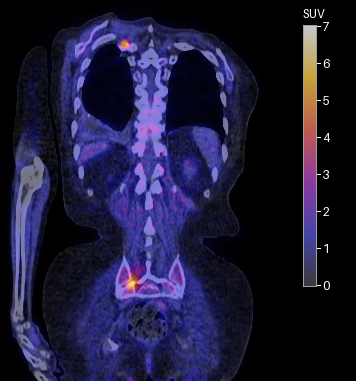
PET/CT with FDG, coronal view; fused image.
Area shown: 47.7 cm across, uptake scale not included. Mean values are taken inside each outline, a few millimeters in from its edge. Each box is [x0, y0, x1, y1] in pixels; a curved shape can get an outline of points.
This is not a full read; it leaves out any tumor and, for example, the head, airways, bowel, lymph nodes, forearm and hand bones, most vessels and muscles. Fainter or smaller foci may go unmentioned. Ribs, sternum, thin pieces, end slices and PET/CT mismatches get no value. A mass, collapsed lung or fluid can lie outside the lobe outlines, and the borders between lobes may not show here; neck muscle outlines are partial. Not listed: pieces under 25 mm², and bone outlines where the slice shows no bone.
The plane lies in the back part of the trunk.
Left kidney: [183, 161, 195, 177]. The liver is at [80, 141, 107, 159]. Left lower lobe, [166, 51, 223, 136], SUVmean about 0.3. Right lower lobe, [82, 54, 131, 132], SUVmean about 0.3. The right upper lobe is at [89, 45, 119, 70], SUVmean about 0.3. Spleen [192, 126, 217, 168]: SUVmean about 1.4. Left deep back muscles, [153, 191, 182, 275] and [155, 36, 171, 55], SUVmean about 1.3. The right deep back muscles are at [112, 193, 145, 275] and [129, 32, 148, 52], SUVmean about 1.4. Left gluteus maximus, [168, 267, 217, 380], SUVmean about 1.1. Right gluteus maximus, [75, 267, 117, 380], SUVmean about 1.0. Left ilium [169, 255, 184, 297]: SUVmean about 2.1. The right ilium is at [115, 255, 129, 296], SUVmean about 2.3. The right ischium is at [108, 338, 116, 350]. Sacrum, outline 146,263 149,263 148,271 152,276 165,278 172,285 175,285 177,297 119,297 122,287 129,282 134,282 135,293 138,292 141,285 149,285 150,283 160,293 163,292 162,283 149,277 146,277 142,282 137,282 146,273, SUVmean about 2.0 outside the focus. Right humerus [30, 156, 43, 181]: SUVmean about 0.3. Left scapula at outline 217,49 223,54 224,61 226,62 227,67 231,71 231,80 227,78 224,64 219,54 217,53. Right scapula outline 105,21 107,22 103,27 99,27 93,32 89,42 85,45 82,52 76,55 75,47 77,43 80,41 82,43 87,41 94,29 94,26 99,26: SUVmean about 1.6. The vertebrae (parts of 14 levels) are at [148, 26, 151, 31] and [149, 39, 152, 46] and [130, 43, 136, 52] and [141, 49, 157, 59] and [138, 58, 166, 67] and [155, 71, 160, 87] and [141, 75, 145, 87] and [139, 92, 148, 106] and [153, 92, 161, 106] and [137, 107, 160, 121] and [136, 122, 160, 138] and [134, 141, 144, 155] and [153, 141, 161, 155] and [135, 163, 144, 190] and [153, 163, 162, 175] and [135, 180, 140, 192] and [155, 180, 160, 192] and [151, 184, 154, 192] and [120, 184, 125, 190] and [171, 188, 175, 190] and [144, 191, 151, 207] and [144, 216, 154, 234] and [145, 236, 151, 245] and [146, 251, 149, 258], SUVmean about 1.9. Right ribs at outline 108,34 112,34 114,38 98,44 92,50 94,41 98,38 101,38 102,36 107,36 and [120, 43, 128, 50] and [128, 56, 134, 65] and [80, 58, 89, 72] and [133, 71, 140, 82] and [77, 77, 82, 91] and [135, 86, 140, 95] and [74, 98, 79, 112] and [135, 99, 139, 108] and [71, 120, 76, 136] and [135, 122, 136, 127] and [73, 145, 78, 159] and [132, 146, 134, 153] and [79, 167, 82, 177] and [87, 190, 91, 194]. The left ribs are at [176, 43, 191, 50] and [202, 53, 217, 65] and [168, 56, 176, 63] and [162, 69, 169, 80] and [216, 73, 223, 85] and [161, 86, 167, 97] and [221, 92, 225, 106] and [161, 101, 164, 112] and [222, 118, 227, 132] and [161, 124, 164, 130] and [222, 145, 226, 160] and [161, 146, 165, 155] and [213, 167, 217, 181] and [204, 190, 208, 196].
Focal uptake at the edge of the sacrum, at [127, 276, 136, 288]: peak SUV 5.7 in this picture. There is a focus of increased uptake in the chest, right of the midline, next to a right rib and the right deep back muscles (peak SUV 5.5 in this picture), at [119, 39, 128, 46].